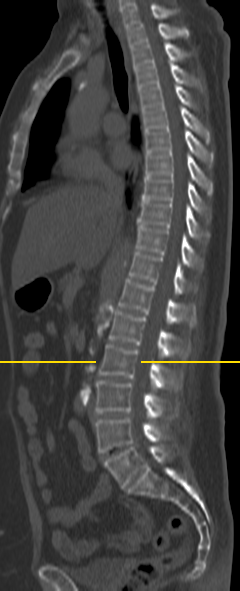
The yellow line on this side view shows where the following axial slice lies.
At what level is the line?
The line crosses the L3 vertebral body.
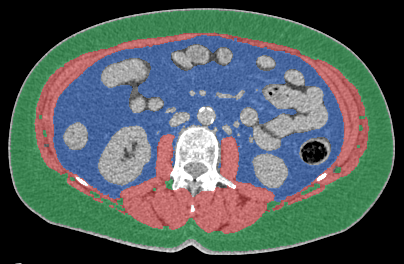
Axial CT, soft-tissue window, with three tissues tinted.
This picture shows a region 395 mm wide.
Cross-sectional areas at the third lumbar vertebra:
Green: subcutaneous fat, 241 cm²
Red: skeletal muscle, 137 cm²
Blue: visceral fat, 198 cm²